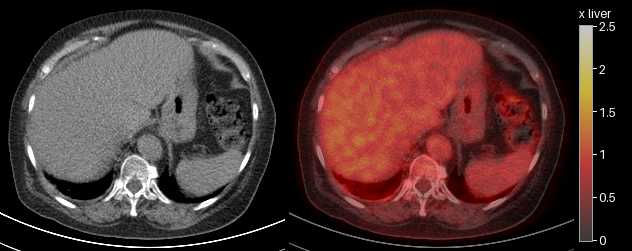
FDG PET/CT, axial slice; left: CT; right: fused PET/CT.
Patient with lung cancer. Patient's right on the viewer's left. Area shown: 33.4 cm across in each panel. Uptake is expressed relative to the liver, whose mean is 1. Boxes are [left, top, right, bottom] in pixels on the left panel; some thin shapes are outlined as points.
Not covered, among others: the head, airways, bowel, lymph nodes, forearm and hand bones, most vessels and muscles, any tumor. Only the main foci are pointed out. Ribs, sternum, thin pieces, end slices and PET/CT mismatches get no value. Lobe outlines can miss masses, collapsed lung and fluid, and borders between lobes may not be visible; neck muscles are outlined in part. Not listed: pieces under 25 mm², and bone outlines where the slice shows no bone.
Level of the lung bases and upper abdomen.
| Structure | Location | Uptake |
|---|---|---|
| liver | [32, 29, 192, 179] | here 1.0 times the whole liver's mean |
| left lower lobe | outline 165,169 169,176 174,178 177,191 183,197 192,198 192,200 174,200 163,191 159,183 and [208, 191, 219, 196] and [196, 198, 203, 200] | - |
| right lower lobe | [87, 176, 110, 190] | - |
| spleen | [177, 148, 241, 193] | mean uptake 0.8 times the liver's |
| stomach | [159, 61, 196, 142] | mean uptake 0.7 times the liver's |
| aorta | [137, 136, 162, 160] | mean uptake 0.9 times the liver's |
| inferior vena cava | [117, 119, 135, 135] | - |
| left deep back muscles | [138, 201, 183, 223] | mean uptake 0.5 times the liver's |
| right deep back muscles | [86, 201, 129, 220] | mean uptake 0.5 times the liver's |
| vertebrae (parts of two levels) | [115, 156, 155, 199] and [130, 200, 136, 215] | mean uptake 0.9 times the liver's |
| right ribs | [29, 96, 33, 111] and [28, 146, 35, 167] and [105, 183, 118, 199] and [56, 197, 75, 208] | - |
| left ribs | [253, 104, 257, 119] and [239, 152, 249, 171] and [151, 182, 170, 202] and [194, 198, 216, 209] | - |